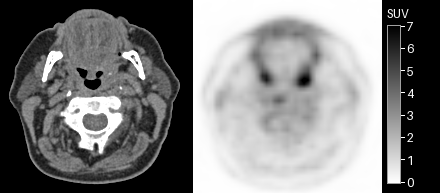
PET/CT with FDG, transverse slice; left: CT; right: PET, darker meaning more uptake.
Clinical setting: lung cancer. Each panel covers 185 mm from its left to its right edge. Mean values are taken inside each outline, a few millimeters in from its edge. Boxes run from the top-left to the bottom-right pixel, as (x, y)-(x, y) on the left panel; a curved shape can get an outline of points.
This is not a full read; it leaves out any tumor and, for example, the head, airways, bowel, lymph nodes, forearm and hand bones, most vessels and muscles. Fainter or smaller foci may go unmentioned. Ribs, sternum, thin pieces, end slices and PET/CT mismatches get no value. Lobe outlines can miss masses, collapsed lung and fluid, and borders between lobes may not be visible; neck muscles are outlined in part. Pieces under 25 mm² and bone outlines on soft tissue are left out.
Level of the upper cervical spine.
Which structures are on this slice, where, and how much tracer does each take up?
Cervical vertebra: (63, 97)-(120, 153); SUVmean about 2.4 outside the focus
A focus of increased uptake lies at the level of the upper neck, left of the midline, in front of the spine, at (99, 42)-(127, 89); peak over SUV 7, where the scale ends. An area of increased uptake lies at the level of the upper neck, over 4 cm in front of the spine, covering (58, 22)-(118, 87); peak SUV 6.4 in this picture. There is a focus of increased uptake at the edge of the spine (peak SUV 4.4 in this picture), at (80, 94)-(92, 101). At the edge of a vertebra, degenerative change or muscle can take up FDG; infection, inflammation or a tumor can look the same.